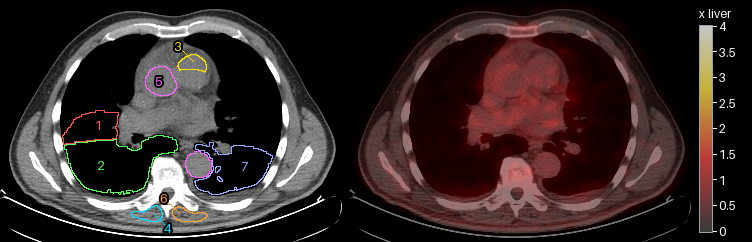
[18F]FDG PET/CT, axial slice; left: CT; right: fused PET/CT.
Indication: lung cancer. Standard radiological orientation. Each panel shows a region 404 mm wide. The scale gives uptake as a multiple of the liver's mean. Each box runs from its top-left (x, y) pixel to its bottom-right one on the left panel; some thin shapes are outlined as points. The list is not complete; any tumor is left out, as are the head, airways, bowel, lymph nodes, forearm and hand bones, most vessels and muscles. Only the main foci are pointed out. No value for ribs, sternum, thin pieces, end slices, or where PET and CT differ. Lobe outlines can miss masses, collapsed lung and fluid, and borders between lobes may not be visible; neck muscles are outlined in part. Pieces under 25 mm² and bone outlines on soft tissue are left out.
Thoracic level.
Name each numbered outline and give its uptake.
1: middle lobe of the right lung, about 0.3 x liver
2: lower lobe of the right lung, about 0.3 x liver
3: top of the right ventricular outflow tract or start of the pulmonary artery, about 0.7 x liver
4: right paraspinal muscles, about 0.4 x liver
5: aorta, about 0.7 x liver
6: left paraspinal muscles, about 0.3 x liver
7: lower lobe of the left lung, about 0.3 x liver
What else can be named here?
Upper lobe of the left lung: (185, 34) to (281, 156); about 0.3 x liver
Upper lobe of the right lung: (61, 35) to (156, 134); about 0.2 x liver
Left atrium: (179, 113) to (189, 121)
Right atrium: (136, 62) to (146, 81)
Pulmonary artery: (125, 109) to (166, 133) and (179, 70) to (204, 88) and (220, 144) to (230, 152); about 0.8 x liver
Left scapula: outline (307, 147) (312, 151) (310, 158) (302, 163) (292, 176) (282, 185) (277, 186) (279, 182) (289, 177) (295, 171)
Right scapula: outline (31, 152) (36, 156) (41, 166) (51, 176) (60, 190) (56, 189) (48, 179) (34, 167) (30, 157)
Sternum: (157, 26) to (189, 37)
Vertebrae (parts of two levels): (138, 162) to (197, 210) and (162, 203) to (174, 212)
Right ribs: (65, 60) to (79, 81) and (53, 103) to (60, 123) and (54, 135) to (62, 153) and (62, 164) to (74, 184) and outline (149, 183) (151, 183) (152, 192) (136, 205) (128, 208) (103, 208) (90, 202) (90, 200) (96, 200) (110, 204) (126, 203) (142, 196) (147, 191)
Left ribs: (236, 32) to (245, 41) and (266, 59) to (279, 82) and (282, 105) to (287, 126) and (276, 139) to (285, 158) and (263, 167) to (276, 187) and outline (185, 185) (194, 196) (209, 203) (227, 205) (244, 200) (249, 200) (249, 202) (241, 208) (216, 209) (188, 196) (184, 192)